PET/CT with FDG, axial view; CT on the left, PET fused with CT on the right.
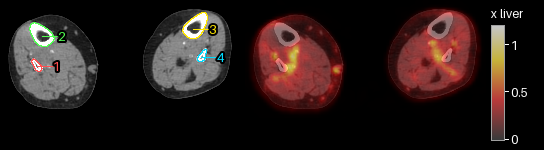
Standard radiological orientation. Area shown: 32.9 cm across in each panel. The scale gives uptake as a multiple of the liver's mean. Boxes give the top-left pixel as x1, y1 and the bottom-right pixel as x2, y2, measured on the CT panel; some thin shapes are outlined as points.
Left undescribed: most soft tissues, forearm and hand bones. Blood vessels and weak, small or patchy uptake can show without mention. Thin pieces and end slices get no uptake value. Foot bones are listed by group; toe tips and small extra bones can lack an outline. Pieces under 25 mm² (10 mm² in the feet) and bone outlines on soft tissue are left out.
The slice passes through the lower legs.
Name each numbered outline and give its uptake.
1: right fibula
2: right tibia, mean uptake 0.1 times the liver's
3: left tibia, mean uptake 0.1 times the liver's
4: left fibula